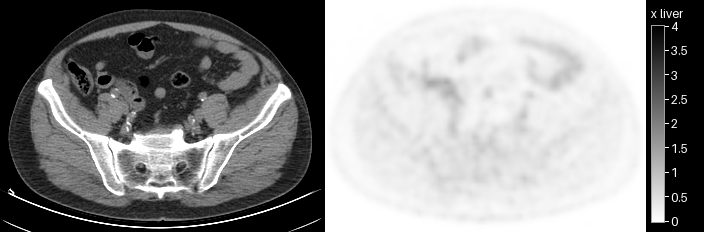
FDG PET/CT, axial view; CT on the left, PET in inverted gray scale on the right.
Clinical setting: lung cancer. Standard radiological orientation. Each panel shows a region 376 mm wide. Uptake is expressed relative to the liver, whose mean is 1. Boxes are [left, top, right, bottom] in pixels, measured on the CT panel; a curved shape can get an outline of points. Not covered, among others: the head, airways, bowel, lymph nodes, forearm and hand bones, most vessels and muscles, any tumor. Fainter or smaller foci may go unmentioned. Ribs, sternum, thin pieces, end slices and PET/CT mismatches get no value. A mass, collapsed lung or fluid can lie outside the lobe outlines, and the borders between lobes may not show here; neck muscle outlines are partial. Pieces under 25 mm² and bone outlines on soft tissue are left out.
The slice passes through the pelvis.
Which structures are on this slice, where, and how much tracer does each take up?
Anatomy and uptake:
- Left iliac artery: [199, 93, 205, 100]
- Right iliac artery: [110, 89, 119, 97]
- Left iliac vein: [194, 110, 201, 123]
- Right iliac vein: [121, 103, 128, 114]
- Left deep back muscles: [174, 193, 188, 200]
- Right deep back muscles: [131, 190, 153, 199]
- Left gluteus maximus: [202, 161, 278, 204]; mean uptake 0.2 times the liver's
- Right gluteus maximus: outline 44,159 57,162 88,177 115,201 99,202 60,186 42,168 41,161; mean uptake 0.3 times the liver's
- Left gluteus medius: outline 288,109 294,111 295,124 287,147 279,153 226,172 229,161 253,140 271,130; mean uptake 0.2 times the liver's
- Right gluteus medius: [30, 108, 94, 172]; mean uptake 0.3 times the liver's
- Left gluteus minimus: outline 279,109 280,111 276,120 264,133 244,145 241,144 247,137 263,128
- Right gluteus minimus: outline 42,100 47,104 57,121 79,141 75,141 53,128 41,104
- Left iliopsoas: [200, 87, 273, 133]; mean uptake 0.2 times the liver's
- Right iliopsoas: [60, 91, 121, 133]; mean uptake 0.3 times the liver's
- Left ilium: outline 280,84 288,89 290,96 277,107 264,126 243,138 234,147 215,183 200,190 213,146 212,138 248,125 261,113; mean uptake 0.4 times the liver's
- Right ilium: outline 47,79 50,80 65,112 74,122 89,132 107,138 122,194 115,194 105,186 89,146 55,118 49,102 38,90 40,84; mean uptake 0.5 times the liver's
- Sacrum: [109, 132, 212, 197]; mean uptake 0.5 times the liver's